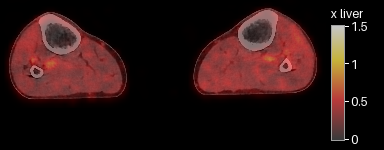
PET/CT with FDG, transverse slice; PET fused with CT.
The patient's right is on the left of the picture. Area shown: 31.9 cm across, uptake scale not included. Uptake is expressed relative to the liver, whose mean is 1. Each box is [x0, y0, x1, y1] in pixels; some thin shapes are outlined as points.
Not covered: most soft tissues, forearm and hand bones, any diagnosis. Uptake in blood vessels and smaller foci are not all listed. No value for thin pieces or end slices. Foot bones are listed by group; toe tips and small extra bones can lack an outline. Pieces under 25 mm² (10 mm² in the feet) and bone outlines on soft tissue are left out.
Lower legs.
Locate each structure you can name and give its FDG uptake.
Anatomy and uptake:
- Left fibula: [280, 58, 291, 71]
- Right fibula: [31, 66, 42, 77]
- Left tibia: [238, 9, 277, 51]; mean uptake 0.1 times the liver's
- Right tibia: [39, 14, 81, 54]; mean uptake 0.1 times the liver's